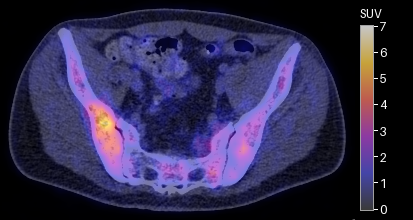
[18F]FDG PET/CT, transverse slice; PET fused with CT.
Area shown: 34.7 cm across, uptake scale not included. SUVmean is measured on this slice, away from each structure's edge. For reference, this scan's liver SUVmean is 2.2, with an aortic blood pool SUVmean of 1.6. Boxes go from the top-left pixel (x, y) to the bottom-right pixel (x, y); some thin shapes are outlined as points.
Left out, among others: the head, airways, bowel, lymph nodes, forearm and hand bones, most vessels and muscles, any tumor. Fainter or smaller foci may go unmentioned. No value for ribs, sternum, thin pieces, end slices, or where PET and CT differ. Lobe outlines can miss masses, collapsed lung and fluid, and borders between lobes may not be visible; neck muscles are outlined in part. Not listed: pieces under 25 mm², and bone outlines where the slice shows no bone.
Pelvic level.
Outlined structures:
Left iliac artery: (219, 63) to (228, 72)
Right iliac artery: (132, 70) to (138, 76)
Left iliac vein: (215, 77) to (223, 93)
Right iliac vein: (130, 77) to (141, 90)
Left gluteus maximus: outline (307, 137) (312, 140) (312, 146) (305, 155) (254, 186) (241, 187) (262, 159); SUVmean 0.6
Right gluteus maximus: outline (41, 130) (51, 131) (67, 147) (120, 183) (124, 190) (102, 186) (59, 161) (42, 144); SUVmean 0.7
Left gluteus medius: outline (313, 68) (318, 68) (325, 80) (325, 109) (320, 121) (312, 129) (296, 133) (262, 152) (278, 120) (306, 93); SUVmean 0.8
Right gluteus medius: (30, 59) to (94, 155); SUVmean 0.6
Left gluteus minimus: outline (299, 54) (306, 54) (312, 63) (305, 89) (286, 112) (273, 119) (273, 113) (292, 87) (293, 65); SUVmean 0.8
Right gluteus minimus: outline (55, 43) (60, 45) (64, 75) (83, 108) (84, 116) (64, 98) (50, 72) (48, 54); SUVmean 0.8
Left iliopsoas: (221, 42) to (288, 112); SUVmean 0.8
Right iliopsoas: (79, 40) to (129, 105); SUVmean 0.8
Left ilium: outline (295, 43) (300, 49) (292, 65) (288, 93) (265, 120) (257, 150) (243, 175) (224, 186) (222, 176) (229, 159) (227, 150) (235, 133) (235, 123) (258, 104) (269, 89) (279, 63); SUVmean 2.2
Right ilium: outline (62, 28) (71, 34) (91, 89) (114, 114) (114, 127) (121, 137) (120, 179) (113, 178) (105, 169) (93, 139) (90, 116) (68, 82) (67, 57) (58, 33); SUVmean 2.2 outside the focus
Sacrum: (118, 120) to (232, 193); SUVmean 1.9
A focus of increased uptake lies in the right ilium, at (93, 106) to (114, 146); peak SUV 6.2 in this picture.